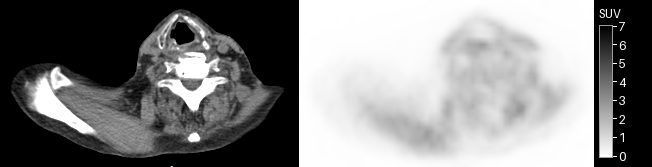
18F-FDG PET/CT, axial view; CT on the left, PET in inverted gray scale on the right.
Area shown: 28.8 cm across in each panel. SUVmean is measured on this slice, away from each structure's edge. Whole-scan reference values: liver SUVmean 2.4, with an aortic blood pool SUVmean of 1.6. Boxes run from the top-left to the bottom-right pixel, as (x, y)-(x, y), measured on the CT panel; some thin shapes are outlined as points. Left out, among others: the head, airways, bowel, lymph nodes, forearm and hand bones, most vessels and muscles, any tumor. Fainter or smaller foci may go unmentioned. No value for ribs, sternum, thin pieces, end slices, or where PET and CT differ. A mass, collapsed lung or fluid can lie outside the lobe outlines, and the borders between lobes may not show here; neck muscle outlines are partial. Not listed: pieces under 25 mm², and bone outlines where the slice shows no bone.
The slice passes through the lower neck.
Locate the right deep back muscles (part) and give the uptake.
At (158, 96)-(185, 127); SUVmean 1.7.
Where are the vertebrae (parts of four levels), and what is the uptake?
At (187, 53)-(199, 55) and (166, 54)-(219, 76) and outline (212, 77) (223, 77) (226, 81) (218, 82) (206, 93) (196, 110) (190, 109) (186, 100) (168, 86) (158, 86) (160, 80) (173, 79) (179, 80) (186, 90) (196, 91) (204, 79) and (189, 133)-(199, 141); SUVmean 1.5.
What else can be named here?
Left deep back muscles (part): (201, 96)-(226, 126); SUVmean 2.2
Right scapula: outline (42, 77) (46, 78) (55, 98) (90, 127) (92, 133) (83, 132) (32, 105) (32, 94); SUVmean 0.9
Right clavicle: (51, 69)-(71, 88)